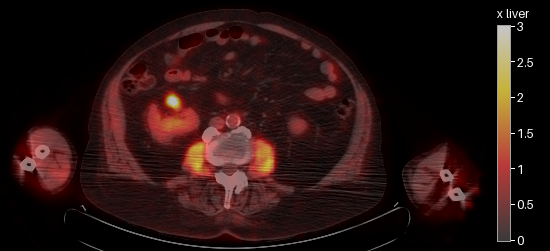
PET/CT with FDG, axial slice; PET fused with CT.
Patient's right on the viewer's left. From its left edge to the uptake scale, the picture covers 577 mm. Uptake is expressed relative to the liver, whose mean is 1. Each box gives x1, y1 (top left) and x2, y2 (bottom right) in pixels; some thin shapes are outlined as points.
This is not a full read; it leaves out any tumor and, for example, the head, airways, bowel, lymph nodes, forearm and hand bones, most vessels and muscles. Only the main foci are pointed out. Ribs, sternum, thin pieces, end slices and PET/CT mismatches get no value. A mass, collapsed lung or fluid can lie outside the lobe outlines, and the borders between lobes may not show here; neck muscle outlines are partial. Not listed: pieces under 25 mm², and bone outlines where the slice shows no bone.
The slice passes through the abdomen.
Anatomy and uptake:
- Left kidney: x1=287 y1=117 x2=306 y2=133
- Right kidney: x1=148 y1=104 x2=198 y2=140; mean uptake 1.2 times the liver's
- Aorta: x1=226 y1=113 x2=239 y2=128
- Inferior vena cava: x1=209 y1=117 x2=224 y2=128
- Left deep back muscles: x1=234 y1=185 x2=275 y2=216; mean uptake 0.4 times the liver's
- Right deep back muscles: x1=180 y1=186 x2=221 y2=214; mean uptake 0.4 times the liver's
- Left psoas: x1=253 y1=141 x2=272 y2=175; mean uptake 1.6 times the liver's outside the focus
- Right psoas: x1=184 y1=143 x2=203 y2=174
- Vertebrae (parts of two levels): x1=206 y1=144 x2=248 y2=165 and x1=217 y1=173 x2=243 y2=207 and x1=242 y1=174 x2=247 y2=185
On PET there is increased uptake at x1=167 y1=95 x2=179 y2=107, in or next to the right kidney (peak above 3 times the liver's mean, the top of the scale).
Focal uptake in the left psoas, at x1=265 y1=159 x2=270 y2=167: peak uptake 2.2 times the liver's mean.